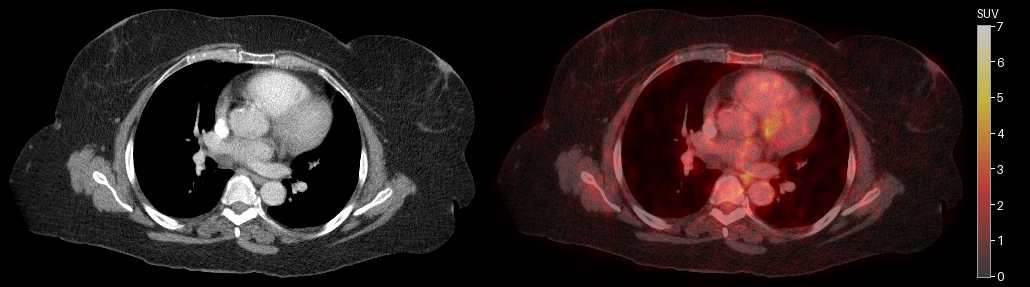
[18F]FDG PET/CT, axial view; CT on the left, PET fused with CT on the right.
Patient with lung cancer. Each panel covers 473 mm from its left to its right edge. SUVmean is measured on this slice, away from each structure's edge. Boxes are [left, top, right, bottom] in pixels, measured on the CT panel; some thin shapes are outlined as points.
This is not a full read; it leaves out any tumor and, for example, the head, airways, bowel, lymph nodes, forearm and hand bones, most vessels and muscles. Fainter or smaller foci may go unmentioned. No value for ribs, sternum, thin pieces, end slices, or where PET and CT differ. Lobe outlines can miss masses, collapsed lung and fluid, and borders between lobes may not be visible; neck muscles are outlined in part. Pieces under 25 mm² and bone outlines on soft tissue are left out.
Thoracic level.
Outlined structures:
- Left lower lobe: [268, 181, 351, 226]; SUVmean about 0.8
- Right lower lobe: [137, 161, 231, 217]; SUVmean about 0.7
- Right middle lobe: [134, 67, 233, 168]; SUVmean about 0.6
- Left upper lobe: [292, 94, 361, 190]; SUVmean about 0.8
- Right upper lobe: [186, 61, 250, 76]
- Myocardium: [274, 98, 333, 149]; SUVmean about 2.4
- Left atrium: [229, 137, 273, 165]; SUVmean about 2.2
- Right atrium: [215, 94, 228, 117]
- Left ventricle: [305, 118, 313, 126]
- Right ventricle: [245, 70, 310, 116]; SUVmean about 2.1
- Aorta: [229, 107, 267, 133] and [260, 181, 285, 205]; SUVmean about 2.1
- Left deep back muscles: [242, 223, 273, 243]; SUVmean about 1.1
- Right deep back muscles: [200, 220, 233, 237]; SUVmean about 0.9
- Left scapula: [355, 189, 391, 213]
- Right scapula: [93, 172, 130, 209]
- Sternum: [239, 51, 274, 63]
- Vertebrae (parts of three levels): [225, 178, 254, 203] and [246, 209, 254, 213] and [222, 211, 256, 223] and [235, 227, 239, 236]; SUVmean about 2.5
- Right ribs: [154, 60, 190, 88] and [126, 141, 133, 182] and [146, 206, 182, 228]
- Left ribs: [322, 70, 353, 105] and [359, 150, 367, 183] and [255, 199, 279, 228] and [314, 206, 351, 236]